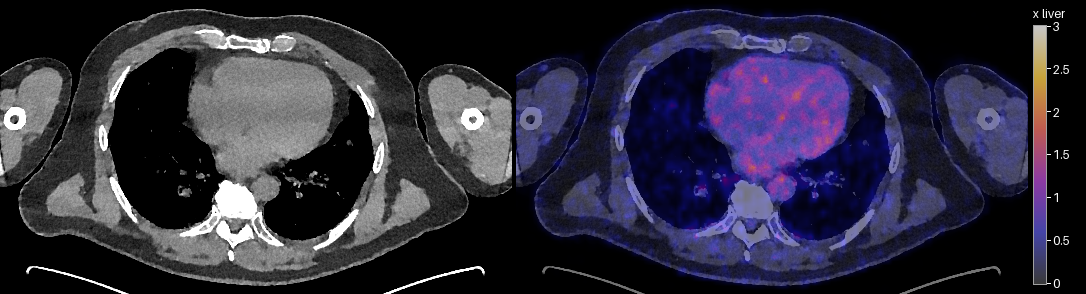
18F-FDG PET/CT, axial slice; left: CT; right: fused PET/CT.
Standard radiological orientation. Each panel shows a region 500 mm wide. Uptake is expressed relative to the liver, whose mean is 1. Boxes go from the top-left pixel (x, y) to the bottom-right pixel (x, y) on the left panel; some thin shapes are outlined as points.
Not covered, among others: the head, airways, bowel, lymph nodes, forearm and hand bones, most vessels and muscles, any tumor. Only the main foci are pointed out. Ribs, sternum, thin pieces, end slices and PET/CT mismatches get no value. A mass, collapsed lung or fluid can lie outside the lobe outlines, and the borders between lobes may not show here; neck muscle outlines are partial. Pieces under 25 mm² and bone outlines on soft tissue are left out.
The slice passes through the chest.
| Structure | Location | Uptake |
|---|---|---|
| lower lobe of the left lung | (264, 155) to (366, 240) | about 0.3 x liver |
| lower lobe of the right lung | (109, 119) to (221, 227) | about 0.3 x liver |
| middle lobe of the right lung | (109, 47) to (192, 135) | about 0.2 x liver |
| upper lobe of the left lung | (310, 92) to (374, 174) | about 0.3 x liver |
| heart muscle | outline (312, 68) (327, 77) (333, 88) (330, 126) (313, 149) (302, 155) (289, 156) (284, 150) (305, 142) (323, 118) (326, 90) (320, 80) (314, 76) (301, 79) (256, 118) (252, 118) (252, 113) (283, 80) | about 1.2 x liver |
| left atrium | (220, 128) to (283, 170) | about 0.8 x liver |
| right atrium | (191, 82) to (250, 144) | about 0.8 x liver |
| left ventricle | (254, 77) to (325, 149) | about 0.9 x liver |
| right ventricle | (217, 57) to (311, 113) | about 0.8 x liver |
| aorta | (253, 175) to (280, 200) | about 0.9 x liver |
| left paraspinal muscles | (237, 242) to (285, 266) | about 0.3 x liver |
| right paraspinal muscles | (180, 236) to (225, 260) | about 0.4 x liver |
| left humerus | (462, 107) to (484, 129) | about 0.3 x liver |
| right humerus | (3, 107) to (25, 129) | about 0.2 x liver |
| sternum | (230, 35) to (261, 52) | - |
| vertebrae (parts of two levels) | (216, 182) to (228, 200) and (218, 218) to (229, 232) and (238, 222) to (251, 234) and (218, 230) to (251, 247) | - |
| right ribs | (109, 67) to (128, 101) and (100, 125) to (106, 150) and outline (111, 177) (119, 185) (138, 222) (132, 220) (121, 206) (112, 189) and outline (213, 207) (218, 221) (211, 230) (197, 235) (178, 235) (206, 221) (210, 217) | - |
| left ribs | (357, 87) to (373, 116) and (374, 144) to (384, 172) and outline (355, 210) (353, 220) (333, 241) (317, 249) (312, 248) (327, 241) (331, 231) and outline (260, 212) (264, 228) (282, 245) (269, 244) (254, 231) (252, 223) | - |